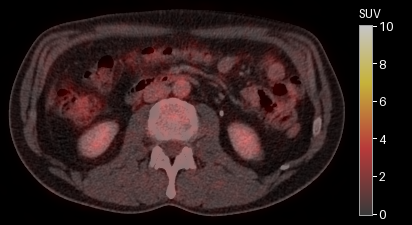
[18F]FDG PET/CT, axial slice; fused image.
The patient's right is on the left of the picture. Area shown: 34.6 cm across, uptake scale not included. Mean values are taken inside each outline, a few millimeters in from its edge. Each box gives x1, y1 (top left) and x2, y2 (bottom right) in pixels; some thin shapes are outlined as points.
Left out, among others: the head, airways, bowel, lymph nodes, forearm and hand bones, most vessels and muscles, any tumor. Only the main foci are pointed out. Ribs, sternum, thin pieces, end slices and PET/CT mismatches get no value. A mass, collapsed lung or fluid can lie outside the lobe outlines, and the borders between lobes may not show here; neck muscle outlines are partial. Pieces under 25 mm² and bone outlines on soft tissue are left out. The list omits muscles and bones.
The slice passes through the abdomen.
| Structure | Location | Uptake |
|---|---|---|
| left kidney | x1=227 y1=124 x2=257 y2=158 | SUVmean about 1.9 |
| right kidney | x1=78 y1=122 x2=117 y2=156 | SUVmean about 1.7 |
| aorta | x1=172 y1=79 x2=190 y2=96 | SUVmean about 1.7 |
| inferior vena cava | x1=144 y1=85 x2=170 y2=101 | SUVmean about 1.6 |